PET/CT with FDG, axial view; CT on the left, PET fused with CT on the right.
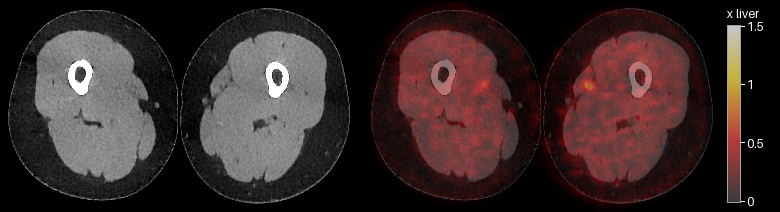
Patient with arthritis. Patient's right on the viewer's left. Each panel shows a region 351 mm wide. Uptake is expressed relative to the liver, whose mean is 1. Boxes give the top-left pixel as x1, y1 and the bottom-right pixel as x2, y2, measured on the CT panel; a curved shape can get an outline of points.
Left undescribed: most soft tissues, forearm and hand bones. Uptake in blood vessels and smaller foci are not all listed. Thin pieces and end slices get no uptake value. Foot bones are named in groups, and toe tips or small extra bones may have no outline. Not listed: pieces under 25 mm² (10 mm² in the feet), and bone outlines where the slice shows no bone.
Thighs.
[{"structure": "left femur", "location": "x1=266 y1=59 x2=289 y2=97", "uptake": "mean uptake 0.2 times the liver's"}, {"structure": "right femur", "location": "x1=68 y1=58 x2=93 y2=93", "uptake": "mean uptake 0.2 times the liver's"}]